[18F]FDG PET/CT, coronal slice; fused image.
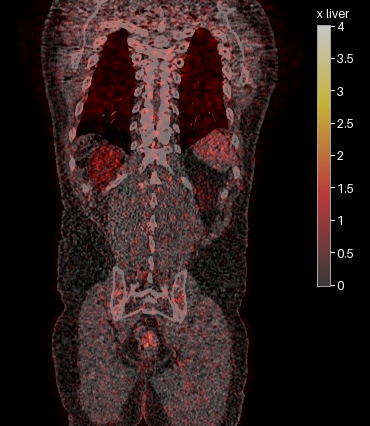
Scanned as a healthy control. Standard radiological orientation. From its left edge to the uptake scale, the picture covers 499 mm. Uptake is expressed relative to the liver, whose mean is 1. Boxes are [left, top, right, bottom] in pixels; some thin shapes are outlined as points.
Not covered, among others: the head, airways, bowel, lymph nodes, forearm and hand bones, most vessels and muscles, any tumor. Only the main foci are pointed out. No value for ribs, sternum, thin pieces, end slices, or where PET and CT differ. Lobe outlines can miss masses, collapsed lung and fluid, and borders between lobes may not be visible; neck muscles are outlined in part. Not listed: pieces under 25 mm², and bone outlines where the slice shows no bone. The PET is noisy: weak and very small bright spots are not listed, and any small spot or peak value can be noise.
The plane lies in the back part of the trunk.
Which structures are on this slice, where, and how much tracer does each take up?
Structures:
- Left lower lobe: [179, 38, 226, 151]; mean uptake 0.5 times the liver's
- Right lower lobe: [77, 53, 134, 153]; mean uptake 0.4 times the liver's
- Left upper lobe: [193, 31, 214, 43]
- Right upper lobe: [102, 31, 126, 55]
- Spleen: [193, 133, 233, 172]; mean uptake 0.7 times the liver's
- Left deep back muscles: [155, 173, 191, 282] and [164, 0, 184, 36]; mean uptake 0.3 times the liver's
- Right deep back muscles: [110, 173, 149, 286] and [139, 0, 158, 41]; mean uptake 0.3 times the liver's
- Left gluteus maximus: [155, 296, 228, 425]; mean uptake 0.2 times the liver's
- Right gluteus maximus: [79, 283, 133, 422]; mean uptake 0.2 times the liver's
- Left gluteus medius: [186, 275, 201, 306]; mean uptake 0.1 times the liver's
- Right gluteus medius: [104, 275, 111, 292]
- Left ilium: [171, 269, 187, 323]; mean uptake 0.5 times the liver's
- Right ilium: [110, 266, 126, 320]; mean uptake 0.5 times the liver's
- Sacrum: [120, 287, 174, 320]; mean uptake 0.3 times the liver's
- Left scapula: outline 218,4 227,9 232,9 227,15 227,21 231,30 237,35 242,47 242,65 248,73 244,84 239,82 242,54 236,38 230,33 225,18 218,9; mean uptake 0.3 times the liver's
- Right scapula: outline 94,0 107,0 100,4 95,15 89,20 84,29 84,46 76,68 73,69 71,59 73,54 82,47 83,26 96,8; mean uptake 0.2 times the liver's
- Vertebrae (parts of 16 levels): [160, 9, 163, 15] and [157, 22, 164, 31] and [141, 29, 147, 36] and [173, 31, 180, 39] and [153, 35, 168, 46] and [139, 44, 177, 60] and [140, 60, 156, 74] and [160, 61, 174, 74] and [143, 72, 153, 87] and [160, 73, 170, 88] and [141, 86, 152, 104] and [160, 88, 170, 106] and [140, 104, 152, 123] and [158, 104, 170, 125] and [136, 122, 171, 144] and [136, 145, 171, 164] and [139, 158, 145, 172] and [164, 162, 170, 172] and [150, 171, 160, 183] and [139, 183, 142, 188] and [150, 193, 156, 207] and [149, 215, 156, 229] and [149, 236, 154, 251] and [148, 256, 153, 268] and [147, 272, 151, 282]; mean uptake 0.5 times the liver's
- Right ribs: [100, 20, 139, 34] and [93, 37, 106, 47] and [127, 38, 139, 49] and [131, 53, 140, 63] and [87, 56, 96, 66] and [135, 70, 143, 78] and [82, 78, 91, 88] and [135, 86, 142, 96] and [75, 102, 81, 115] and [132, 104, 139, 112] and [129, 122, 135, 129] and [69, 129, 74, 141] and [130, 142, 136, 148] and [69, 158, 74, 169] and [107, 174, 126, 189] and [82, 183, 87, 192]
- Left ribs: [182, 29, 193, 37] and [213, 31, 226, 41] and [178, 44, 187, 52] and [219, 47, 229, 59] and [173, 59, 182, 66] and [222, 66, 231, 78] and [172, 73, 179, 81] and [223, 85, 229, 97] and [171, 88, 178, 97] and [171, 104, 177, 113] and [227, 108, 231, 121] and [172, 124, 178, 132] and [232, 135, 237, 145] and [174, 145, 179, 151] and [233, 167, 238, 178] and [181, 177, 190, 188] and [221, 190, 227, 198]